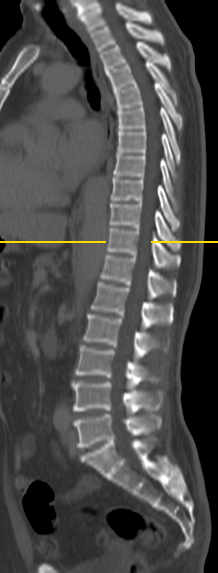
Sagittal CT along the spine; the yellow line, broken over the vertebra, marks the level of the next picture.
The line crosses the T11 vertebral body.
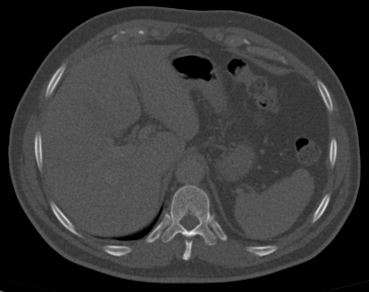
CT, axial slice, bone window.
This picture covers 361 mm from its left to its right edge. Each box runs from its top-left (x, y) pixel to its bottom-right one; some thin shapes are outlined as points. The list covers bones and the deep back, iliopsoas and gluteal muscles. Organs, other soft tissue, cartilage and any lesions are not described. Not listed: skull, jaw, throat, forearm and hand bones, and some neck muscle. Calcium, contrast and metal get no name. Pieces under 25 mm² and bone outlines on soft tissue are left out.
| Structure | Location |
|---|---|
| part of T10 | (182, 242) to (190, 259) |
| T11 vertebra | (161, 185) to (216, 244) |
| left 7th rib | (318, 80) to (332, 110) |
| left 8th rib | (330, 137) to (335, 165) |
| left 9th rib | (313, 194) to (329, 221) |
| left 10th rib | (247, 246) to (277, 254) |
| left 11th rib | (209, 217) to (226, 239) |
| right 7th rib | (47, 65) to (66, 94) |
| right 8th rib | (34, 131) to (41, 168) |
| right 9th rib | (50, 202) to (78, 234) |
| right 10th rib | (104, 245) to (130, 254) |
| right 11th rib | (145, 214) to (169, 242) |
| left deep back muscles | (193, 240) to (244, 264) |
| right deep back muscles | (134, 239) to (183, 262) |